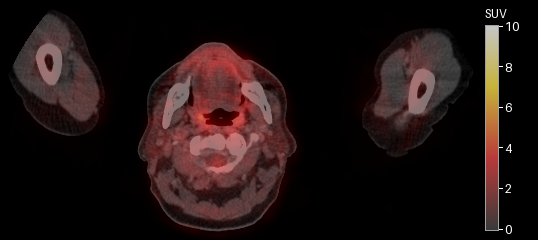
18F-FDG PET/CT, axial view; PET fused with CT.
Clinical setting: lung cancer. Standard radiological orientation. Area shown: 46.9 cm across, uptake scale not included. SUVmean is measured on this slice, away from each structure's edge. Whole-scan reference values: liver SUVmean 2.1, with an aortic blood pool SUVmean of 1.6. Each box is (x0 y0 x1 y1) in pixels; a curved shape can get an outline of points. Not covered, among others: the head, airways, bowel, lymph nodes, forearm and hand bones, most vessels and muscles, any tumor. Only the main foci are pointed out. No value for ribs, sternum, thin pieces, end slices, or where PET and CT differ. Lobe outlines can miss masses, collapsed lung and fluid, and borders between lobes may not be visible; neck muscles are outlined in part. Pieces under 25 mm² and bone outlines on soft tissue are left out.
Level of the upper cervical spine.
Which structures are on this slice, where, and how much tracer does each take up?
On this slice:
Left humerus: (408 69 433 114); SUVmean 1.0
Right humerus: (37 43 61 85); SUVmean 0.9
Cervical vertebrae (parts of two levels): (227 134 245 159) and (249 134 257 145) and (204 134 223 149) and (190 136 199 155) and (209 163 234 172)
There is a focus of increased uptake at the level of the upper neck, right of the midline, in front of the spine (peak SUV 4.6 in this picture), at (195 109 212 131). Focal uptake at the level of the upper neck, left of the midline, next to the spine, at (225 101 249 134): peak SUV 4.0 in this picture. There is a focus of increased uptake at the level of the upper neck, over 4 cm in front of the spine, near the midline (peak SUV 3.4 in this picture), at (209 57 239 74).